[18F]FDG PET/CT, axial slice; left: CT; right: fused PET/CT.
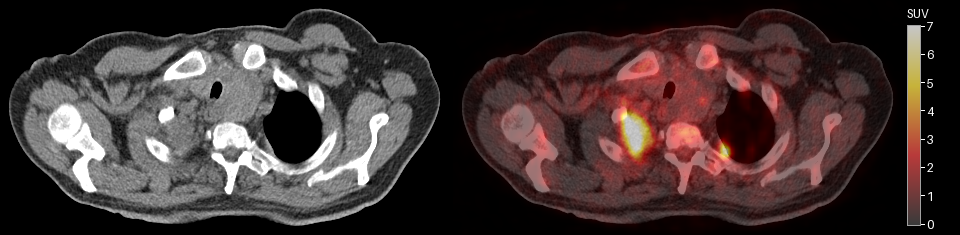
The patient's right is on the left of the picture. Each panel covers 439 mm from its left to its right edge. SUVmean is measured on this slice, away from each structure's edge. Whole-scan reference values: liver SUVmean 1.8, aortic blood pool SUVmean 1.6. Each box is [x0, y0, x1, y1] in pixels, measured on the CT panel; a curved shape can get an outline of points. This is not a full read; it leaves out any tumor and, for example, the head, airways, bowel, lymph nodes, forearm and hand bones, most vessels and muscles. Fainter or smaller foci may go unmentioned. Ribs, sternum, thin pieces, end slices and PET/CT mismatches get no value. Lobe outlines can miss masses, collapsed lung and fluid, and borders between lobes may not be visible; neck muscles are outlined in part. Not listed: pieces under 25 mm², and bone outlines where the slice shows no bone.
Level of the thoracic inlet.
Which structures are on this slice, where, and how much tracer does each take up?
Outlined structures:
- Upper lobe of the left lung: [265, 92, 319, 161]; mean SUV 0.6, well below the liver
- Left lobe of the thyroid: [216, 73, 237, 91]
- Right lobe of the thyroid: [195, 75, 215, 96]; mean SUV 1.5, below the liver
- Left paraspinal muscles: [237, 168, 272, 193]; mean SUV 0.9
- Right paraspinal muscles: [191, 163, 225, 190]; mean SUV 0.7
- Left clavicle: [242, 44, 266, 68]; mean SUV 2.1
- Right clavicle: [163, 51, 205, 80]; mean SUV 2.1
- Right humerus: [48, 103, 84, 144]; mean SUV 0.8
- Left scapula: outline 378,112 388,118 377,131 376,144 367,163 367,180 358,183 357,173 352,172 327,182 311,184 309,180 317,172 326,174 343,167 368,148 371,141 369,122; mean SUV 1.2
- Right scapula: [66, 123, 105, 191]; mean SUV 1.3
- Sternum: [236, 45, 242, 50]
- Vertebrae (parts of two levels): [213, 123, 248, 148] and [239, 152, 265, 175] and outline 213,154 219,154 229,163 235,163 239,160 242,162 236,169 230,193 225,190 228,184 228,172 224,165 211,156; mean SUV 2.7
- Right ribs: [159, 109, 172, 122] and [148, 140, 168, 161]
- Left ribs: [272, 61, 296, 90] and [309, 86, 324, 111] and outline 334,132 335,139 324,159 301,173 276,170 253,155 249,148 253,142 258,150 289,169 301,169
Increased uptake in the chest, right of the midline covers [167, 98, 202, 162] (peak above the display maximum of SUV 7). Focal uptake in the chest, left of the midline, next to the upper lobe of the left lung and a left rib, at [264, 140, 278, 158]: SUV up to 6.5 here.